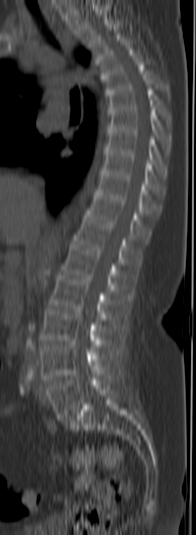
Sagittal CT following the curve of the spine, bone window.
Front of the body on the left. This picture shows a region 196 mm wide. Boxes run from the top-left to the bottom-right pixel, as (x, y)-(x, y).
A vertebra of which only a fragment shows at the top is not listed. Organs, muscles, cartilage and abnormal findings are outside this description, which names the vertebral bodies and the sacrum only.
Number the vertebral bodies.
The vertebral bodies shown are:
C7: (60, 0)-(73, 15) (only partly shown)
T1: (69, 14)-(85, 30)
T2: (81, 29)-(96, 44)
T3: (94, 44)-(107, 56)
T4: (101, 58)-(119, 74)
T5: (106, 75)-(129, 89)
T6: (110, 93)-(134, 109)
T7: (111, 110)-(136, 129)
T8: (108, 130)-(136, 154)
T9: (104, 155)-(133, 174)
T10: (100, 175)-(129, 199)
T11: (88, 200)-(122, 221)
T12: (77, 223)-(109, 246)
L1: (66, 249)-(99, 275)
L2: (50, 275)-(87, 310)
L3: (42, 315)-(78, 339)
L4: (40, 345)-(75, 374)
L5: (48, 380)-(82, 414)
Sacrum and coccyx: (70, 395)-(156, 519)